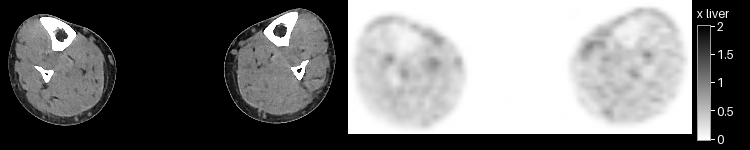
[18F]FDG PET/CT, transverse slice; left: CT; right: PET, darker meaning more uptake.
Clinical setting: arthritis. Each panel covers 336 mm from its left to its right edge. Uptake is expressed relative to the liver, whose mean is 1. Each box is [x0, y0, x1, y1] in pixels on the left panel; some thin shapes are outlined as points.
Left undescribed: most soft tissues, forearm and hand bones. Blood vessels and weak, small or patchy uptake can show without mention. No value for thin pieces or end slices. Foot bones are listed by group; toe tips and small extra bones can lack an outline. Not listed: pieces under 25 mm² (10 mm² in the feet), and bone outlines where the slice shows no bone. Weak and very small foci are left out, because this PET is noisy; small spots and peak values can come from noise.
Lower legs.
[{"structure": "left fibula", "location": "[291, 60, 307, 79]"}, {"structure": "right fibula", "location": "[36, 67, 52, 82]"}, {"structure": "left tibia", "location": "[265, 11, 298, 46]", "uptake": "mean uptake 0.1 times the liver's"}, {"structure": "right tibia", "location": "[41, 16, 75, 50]", "uptake": "mean uptake 0.2 times the liver's"}]